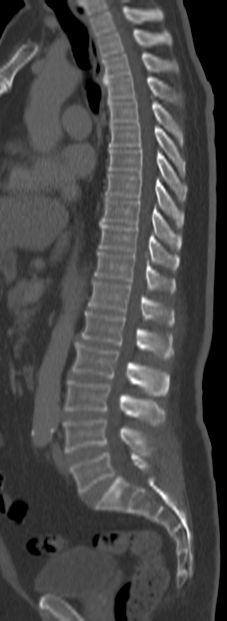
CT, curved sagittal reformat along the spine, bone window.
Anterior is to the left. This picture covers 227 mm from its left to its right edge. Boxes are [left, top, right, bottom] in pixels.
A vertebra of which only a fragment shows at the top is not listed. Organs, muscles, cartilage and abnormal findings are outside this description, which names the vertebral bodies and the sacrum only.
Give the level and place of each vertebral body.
[{"structure": "C7", "location": "[83, 0, 103, 12] (only partly shown)"}, {"structure": "T1", "location": "[92, 13, 112, 33]"}, {"structure": "T2", "location": "[98, 35, 121, 55]"}, {"structure": "T3", "location": "[106, 57, 129, 77]"}, {"structure": "T4", "location": "[109, 78, 133, 98]"}, {"structure": "T5", "location": "[111, 102, 138, 122]"}, {"structure": "T6", "location": "[112, 126, 139, 146]"}, {"structure": "T7", "location": "[111, 150, 141, 170]"}, {"structure": "T8", "location": "[108, 177, 141, 197]"}, {"structure": "T9", "location": "[104, 201, 139, 224]"}, {"structure": "T10", "location": "[101, 228, 136, 251]"}, {"structure": "T11", "location": "[97, 255, 133, 281]"}, {"structure": "T12", "location": "[91, 284, 130, 310]"}, {"structure": "L1", "location": "[83, 313, 122, 341]"}, {"structure": "L2", "location": "[74, 345, 116, 374]"}, {"structure": "L3", "location": "[65, 381, 110, 410]"}, {"structure": "L4", "location": "[65, 420, 105, 449]"}, {"structure": "L5", "location": "[72, 453, 112, 490]"}, {"structure": "sacrum and coccyx", "location": "[95, 474, 192, 584]"}]